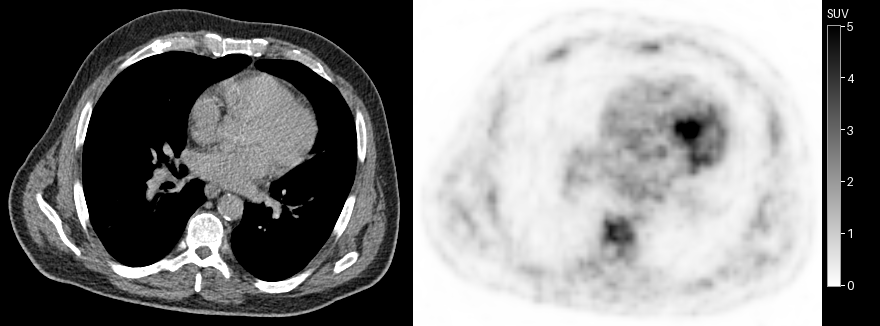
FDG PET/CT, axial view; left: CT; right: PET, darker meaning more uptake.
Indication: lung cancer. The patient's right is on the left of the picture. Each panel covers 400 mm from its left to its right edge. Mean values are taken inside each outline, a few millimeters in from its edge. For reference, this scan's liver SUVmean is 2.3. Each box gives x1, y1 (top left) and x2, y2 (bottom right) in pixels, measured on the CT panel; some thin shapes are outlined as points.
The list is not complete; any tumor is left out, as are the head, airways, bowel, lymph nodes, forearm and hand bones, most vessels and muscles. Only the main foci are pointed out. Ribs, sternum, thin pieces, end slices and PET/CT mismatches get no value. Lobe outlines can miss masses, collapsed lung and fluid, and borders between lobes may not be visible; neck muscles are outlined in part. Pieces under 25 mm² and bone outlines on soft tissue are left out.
Chest.
The lower lobe of the left lung is at x1=231 y1=174 x2=352 y2=280, mean SUV 0.4, well below the liver. Lower lobe of the right lung x1=82 y1=155 x2=204 y2=265: mean SUV 0.4, well below the liver. Middle lobe of the right lung outline 191,54 211,60 244,55 250,60 229,76 211,82 192,101 187,114 186,140 178,154 171,154 166,162 157,163 150,176 137,173 115,157 93,156 91,152 97,137 114,118 123,112 159,108 176,99 187,77: mean SUV 0.4, well below the liver. Upper lobe of the left lung, outline 260,60 296,61 338,91 355,128 352,180 325,173 308,177 290,187 277,187 276,181 311,156 320,124 307,95 284,77 257,67, mean SUV 0.4, well below the liver. The upper lobe of the right lung is at outline 167,52 190,54 186,77 175,99 147,110 123,111 99,132 90,152 92,156 83,157 91,115 106,89 133,64, mean SUV 0.3, well below the liver. Heart muscle, x1=254 y1=103 x2=319 y2=171, mean SUV 3.2, above the liver. The left atrium is at x1=197 y1=146 x2=270 y2=188, mean SUV 1.6, below the liver. The right atrium is at x1=190 y1=91 x2=221 y2=137, mean SUV 1.7, below the liver. Left ventricle x1=248 y1=117 x2=304 y2=162: mean SUV 3.1, above the liver. Right ventricle x1=222 y1=74 x2=295 y2=119: mean SUV 1.5, below the liver. The aorta is at x1=217 y1=117 x2=247 y2=143 and x1=219 y1=194 x2=242 y2=219, mean SUV 1.6, below the liver. Left paraspinal muscles x1=203 y1=269 x2=244 y2=297: mean SUV 0.9. Right paraspinal muscles x1=156 y1=266 x2=194 y2=291: mean SUV 1.0. Left scapula: x1=335 y1=253 x2=356 y2=271. The right scapula is at outline 38,196 55,212 64,235 78,253 62,240 53,222 39,206. The sternum is at x1=221 y1=39 x2=251 y2=54. Vertebrae (parts of two levels), x1=168 y1=214 x2=230 y2=277 and x1=196 y1=274 x2=199 y2=290, mean SUV 3.2. The right ribs are at outline 157,40 164,46 161,53 142,57 123,67 122,64 126,60 and x1=76 y1=103 x2=90 y2=148 and x1=74 y1=184 x2=89 y2=230 and x1=113 y1=260 x2=168 y2=277. Left ribs at x1=313 y1=64 x2=330 y2=80 and x1=356 y1=112 x2=366 y2=162 and x1=334 y1=197 x2=353 y2=237 and x1=254 y1=274 x2=307 y2=291.